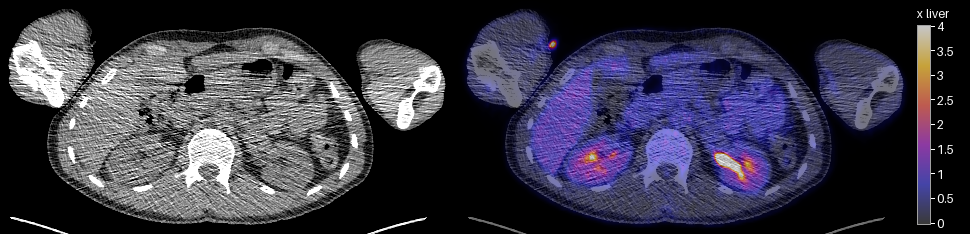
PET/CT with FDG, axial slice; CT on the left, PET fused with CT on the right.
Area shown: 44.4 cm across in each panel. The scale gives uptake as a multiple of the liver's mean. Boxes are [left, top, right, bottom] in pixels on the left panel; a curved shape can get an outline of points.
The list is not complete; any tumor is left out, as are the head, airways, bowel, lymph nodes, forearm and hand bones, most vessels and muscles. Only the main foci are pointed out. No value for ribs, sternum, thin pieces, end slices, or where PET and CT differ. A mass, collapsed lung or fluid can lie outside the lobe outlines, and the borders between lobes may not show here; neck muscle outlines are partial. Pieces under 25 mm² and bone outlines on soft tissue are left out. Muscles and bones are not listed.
Abdomen.
Gallbladder: [137, 76, 154, 98]. Left kidney, [260, 141, 312, 189], mean uptake 1.4 times the liver's. Right kidney [105, 138, 174, 183]: mean uptake 1.5 times the liver's. Liver, [75, 61, 187, 172] and [191, 53, 257, 72], mean uptake on this slice 0.9 times the whole liver's mean. Pancreas, [188, 92, 222, 109] and [224, 92, 249, 109], mean uptake 0.7 times the liver's. The stomach is at [198, 58, 277, 97], mean uptake 0.5 times the liver's. The aorta is at [214, 110, 231, 126], mean uptake 0.8 times the liver's. Inferior vena cava: [171, 112, 194, 128].
On PET there is increased uptake at [256, 152, 287, 181] and [285, 158, 295, 172], in or next to the left kidney (highest among them: peak over 4 x liver, where the scale ends). Increased uptake in or close to the right kidney lies at [125, 151, 140, 163], [137, 165, 143, 170] and [151, 152, 157, 157]; highest among them: peak over 4 x liver, where the scale ends.